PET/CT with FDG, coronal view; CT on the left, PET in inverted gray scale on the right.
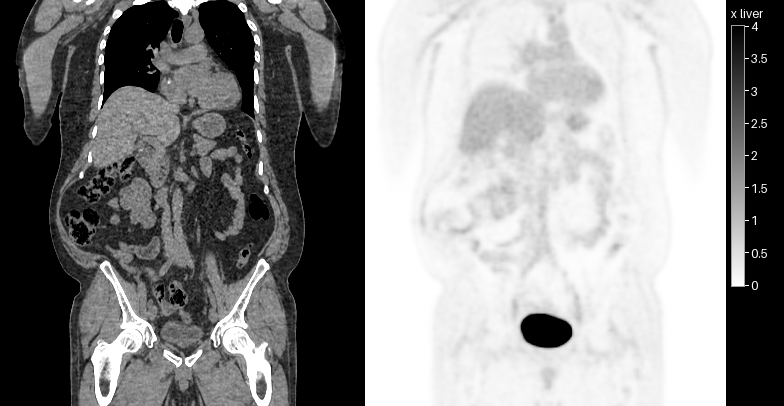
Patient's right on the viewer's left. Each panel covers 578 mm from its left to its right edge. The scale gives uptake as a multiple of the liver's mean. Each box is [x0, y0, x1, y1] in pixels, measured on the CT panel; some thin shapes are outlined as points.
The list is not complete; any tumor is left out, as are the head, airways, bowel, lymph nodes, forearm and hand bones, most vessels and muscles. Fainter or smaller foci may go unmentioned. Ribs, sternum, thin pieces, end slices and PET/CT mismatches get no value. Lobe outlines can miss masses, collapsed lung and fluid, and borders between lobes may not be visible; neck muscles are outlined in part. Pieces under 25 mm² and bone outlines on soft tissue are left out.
The plane lies in the middle of the trunk.
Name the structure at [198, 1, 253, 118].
Left upper lobe, mean uptake 0.2 times the liver's.
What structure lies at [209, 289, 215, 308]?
Left iliac artery.
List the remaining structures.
Left common iliac vein: [175, 248, 185, 264]
Myocardium: outline 215,70 227,70 232,73 239,84 240,96 238,102 232,106 222,107 221,109 206,109 196,102 197,98 207,104 219,104 226,103 233,96 233,86 229,79 224,75 212,75; mean uptake 0.7 times the liver's
Left femur: [222, 327, 271, 405]; mean uptake 0.2 times the liver's
Right upper lobe: [104, 1, 176, 65]; mean uptake 0.2 times the liver's
Left scapula: [268, 0, 280, 3]
Right scapula: [86, 0, 94, 3]
Left atrium: [175, 66, 209, 96]; mean uptake 0.8 times the liver's
Pulmonary artery: [170, 45, 205, 63]; mean uptake 0.9 times the liver's
Aorta: [172, 186, 182, 238] and [184, 29, 203, 43]; mean uptake 0.8 times the liver's
Vertebra: [175, 0, 192, 12]; mean uptake 0.6 times the liver's
Portal and splenic vein: [141, 136, 163, 151] and [190, 151, 194, 156]; mean uptake 0.8 times the liver's
Right femur: [92, 328, 142, 405]; mean uptake 0.2 times the liver's
Pancreas: [144, 151, 168, 188] and [193, 136, 215, 156]; mean uptake 0.5 times the liver's
Left common iliac artery: [180, 240, 193, 267]; mean uptake 0.5 times the liver's
Right pubic bone: [163, 349, 181, 367]; mean uptake 0.4 times the liver's
Right humerus: [73, 0, 83, 2]
Right iliopsoas: [115, 273, 146, 319]; mean uptake 0.2 times the liver's
Right ilium and acetabulum: outline 104,261 107,261 111,267 133,313 150,324 156,336 154,345 146,345 136,333 132,330 125,330 121,326 123,311 112,281 109,280 100,267; mean uptake 0.2 times the liver's
Right gluteus medius: [80, 278, 107, 346]; mean uptake 0.2 times the liver's
Right gluteus minimus: [105, 278, 118, 330]; mean uptake 0.2 times the liver's
Left gluteus minimus: [247, 286, 263, 335]; mean uptake 0.2 times the liver's
Right ribs: [133, 0, 148, 3] and [169, 0, 173, 6] and [113, 10, 121, 18] and [104, 26, 108, 34] and [100, 40, 105, 49] and [98, 56, 103, 63] and [100, 72, 103, 83] and [98, 95, 102, 109] and [93, 128, 96, 137] and [88, 152, 91, 162] and [80, 173, 83, 178]
Left gluteus medius: [260, 273, 282, 333]; mean uptake 0.2 times the liver's
Right lower lobe: outline 115,81 137,82 147,88 155,88 155,90 151,93 141,87 127,85 126,87 119,87 109,94 103,103 105,82
Right iliac artery: outline 175,248 176,250 174,260 168,269 162,275 160,275 163,264 170,257 and [147, 299, 152, 307]
Right middle lobe: [104, 62, 158, 87]; mean uptake 0.2 times the liver's
Left ribs: [194, 0, 205, 5] and [239, 3, 246, 11] and [247, 21, 255, 30] and [254, 35, 259, 44] and [255, 53, 258, 62] and [254, 70, 257, 83] and [254, 97, 257, 112] and [258, 130, 261, 141] and [259, 161, 262, 173] and [264, 186, 268, 192]
Right atrium: [162, 79, 185, 102]; mean uptake 0.8 times the liver's
Left ilium and acetabulum: outline 260,259 263,259 268,264 268,269 251,289 250,297 243,311 245,326 231,327 223,341 222,338 218,345 214,345 210,341 210,336 216,324 233,310 242,292 249,285; mean uptake 0.2 times the liver's
Left iliopsoas: [209, 264, 255, 317]; mean uptake 0.2 times the liver's
Left iliac vein: [209, 308, 217, 321]; mean uptake 0.9 times the liver's
Urinary bladder: [161, 321, 203, 345]; peak over 4 x liver, where the scale ends
Right iliac vein: [148, 306, 156, 320]; mean uptake 0.6 times the liver's
Liver: [93, 88, 179, 169]; mean uptake on this slice 1.0 times the whole liver's mean
Inferior vena cava: [161, 205, 172, 244] and [167, 101, 179, 112]; mean uptake 0.6 times the liver's
Left pubic bone: [185, 349, 202, 367]; mean uptake 0.3 times the liver's
Stomach: [191, 114, 224, 138]; mean uptake 0.8 times the liver's
Left ventricle: [198, 76, 232, 103]; mean uptake 0.9 times the liver's